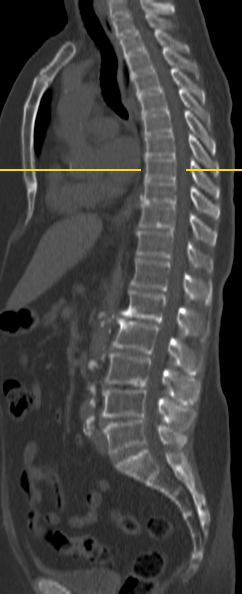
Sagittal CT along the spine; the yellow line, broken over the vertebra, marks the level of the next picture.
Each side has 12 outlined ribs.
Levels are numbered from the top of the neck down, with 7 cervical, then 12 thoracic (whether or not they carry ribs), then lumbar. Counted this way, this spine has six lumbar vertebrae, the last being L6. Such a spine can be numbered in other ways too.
The slice is at T9.
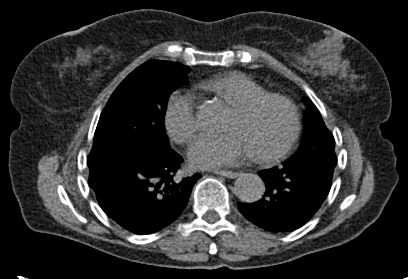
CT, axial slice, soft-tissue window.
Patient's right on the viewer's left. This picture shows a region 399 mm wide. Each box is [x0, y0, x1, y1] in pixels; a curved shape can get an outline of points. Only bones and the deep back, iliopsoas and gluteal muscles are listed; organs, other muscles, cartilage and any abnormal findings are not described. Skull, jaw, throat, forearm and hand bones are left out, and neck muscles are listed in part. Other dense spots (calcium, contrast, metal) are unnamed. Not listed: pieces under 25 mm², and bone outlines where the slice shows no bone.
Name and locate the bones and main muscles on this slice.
Part of T8: [211, 243, 216, 253]. T9 vertebra: [180, 178, 237, 236]. Left 5th rib at [306, 89, 325, 116]. Left 6th rib: [334, 128, 340, 145]. The left 7th rib is at [338, 151, 345, 168]. Left 8th rib at [328, 180, 339, 204]. The left 9th rib is at [281, 220, 316, 241]. The right 5th rib is at [87, 109, 99, 139]. The right 6th rib is at [78, 151, 85, 170]. Right 7th rib: [78, 180, 88, 197]. The right 8th rib is at [91, 203, 110, 227]. Right 9th rib: [129, 234, 160, 244]. Sternum: [189, 49, 228, 64]. Left scapula at [341, 195, 354, 209]. Right scapula: [58, 186, 85, 221]. The left deep back muscles are at [218, 234, 263, 254]. Right deep back muscles: [163, 232, 207, 254].